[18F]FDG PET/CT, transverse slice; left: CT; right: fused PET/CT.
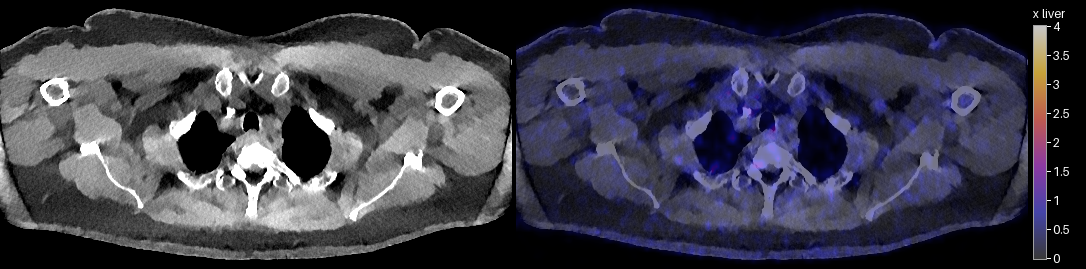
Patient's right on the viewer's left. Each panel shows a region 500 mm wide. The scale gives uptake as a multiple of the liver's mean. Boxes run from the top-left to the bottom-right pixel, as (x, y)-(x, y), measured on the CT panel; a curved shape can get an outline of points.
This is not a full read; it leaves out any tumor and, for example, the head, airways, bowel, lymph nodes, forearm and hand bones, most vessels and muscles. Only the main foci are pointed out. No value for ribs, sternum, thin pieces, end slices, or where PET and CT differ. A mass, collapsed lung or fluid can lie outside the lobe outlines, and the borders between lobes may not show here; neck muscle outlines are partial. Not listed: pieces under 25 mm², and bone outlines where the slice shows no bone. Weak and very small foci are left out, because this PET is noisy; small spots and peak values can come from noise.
Lower neck and top of the chest.
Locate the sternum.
At (255, 63)-(277, 83) and (231, 64)-(249, 82).
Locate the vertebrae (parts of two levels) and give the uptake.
At (238, 144)-(271, 166) and (262, 164)-(291, 190) and (216, 167)-(244, 190) and (247, 196)-(255, 215); mean uptake 0.5 times the liver's.
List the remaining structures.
Left deep back muscles: (258, 188)-(290, 219); mean uptake 0.4 times the liver's
Left humerus: (436, 85)-(464, 115); mean uptake 0.5 times the liver's
Left scapula: outline (408, 153) (414, 156) (421, 154) (421, 169) (405, 170) (392, 189) (364, 207) (358, 218) (351, 218) (351, 213) (362, 203) (374, 199) (393, 183) (404, 167)
Left clavicle: (273, 73)-(289, 95); mean uptake 0.4 times the liver's
Right clavicle: (215, 68)-(232, 93); mean uptake 0.5 times the liver's
Right upper lobe: (175, 111)-(235, 173); mean uptake 0.3 times the liver's
Right ribs: (171, 111)-(194, 139) and (178, 169)-(223, 188)
Left upper lobe: (282, 105)-(335, 178); mean uptake 0.2 times the liver's
Right scapula: outline (89, 142) (97, 144) (112, 179) (121, 187) (132, 191) (142, 206) (138, 207) (131, 193) (120, 189) (110, 181) (97, 156) (81, 155) (81, 145)
Left ribs: (309, 109)-(334, 134) and outline (275, 157) (303, 183) (323, 176) (326, 172) (336, 172) (336, 176) (320, 190) (308, 190) (299, 184) (292, 184) (289, 176) (274, 166)
Right humerus: (40, 78)-(68, 104); mean uptake 0.3 times the liver's
Right deep back muscles: (215, 185)-(247, 215); mean uptake 0.3 times the liver's